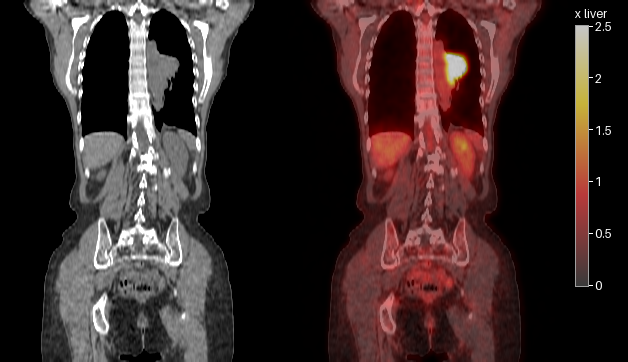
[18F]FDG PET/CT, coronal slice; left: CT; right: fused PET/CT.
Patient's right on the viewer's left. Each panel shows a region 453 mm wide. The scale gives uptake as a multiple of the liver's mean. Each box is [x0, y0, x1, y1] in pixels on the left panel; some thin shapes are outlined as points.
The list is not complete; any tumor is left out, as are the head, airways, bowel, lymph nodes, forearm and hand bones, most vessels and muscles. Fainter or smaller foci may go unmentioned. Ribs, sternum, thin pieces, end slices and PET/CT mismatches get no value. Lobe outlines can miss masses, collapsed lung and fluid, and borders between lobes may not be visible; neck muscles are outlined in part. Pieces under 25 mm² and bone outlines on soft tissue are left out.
The plane lies in the back part of the trunk.
Outlined structures:
Left kidney: [165, 134, 187, 171]
Right kidney: [99, 172, 101, 177]
Liver: [86, 134, 122, 168]; mean uptake on this slice 1.0 times the whole liver's mean
Left lower lobe: [154, 66, 195, 133]; mean uptake 0.3 times the liver's
Right lower lobe: [82, 41, 128, 136]; mean uptake 0.3 times the liver's
Left upper lobe: [149, 9, 192, 77]; mean uptake 0.2 times the liver's
Right upper lobe: [86, 12, 128, 52]; mean uptake 0.2 times the liver's
Spleen: [180, 131, 194, 149]
Aorta: outline 150,41 154,41 155,44 155,49 151,53 155,62 155,77 150,78 150,83 156,94 158,90 162,90 159,105 156,105 149,83 148,56 151,53 148,52 148,44
Left deep back muscles: [146, 175, 173, 221] and [143, 0, 155, 5]; mean uptake 0.3 times the liver's
Right deep back muscles: [102, 162, 137, 230] and [121, 0, 135, 5]; mean uptake 0.4 times the liver's
Left gluteus maximus: [163, 240, 210, 355]; mean uptake 0.3 times the liver's
Right gluteus maximus: [57, 250, 91, 361]; mean uptake 0.3 times the liver's
Left gluteus medius: [179, 225, 191, 255]
Right gluteus medius: [79, 222, 97, 264]; mean uptake 0.4 times the liver's
Left ilium: [166, 218, 181, 264]; mean uptake 0.5 times the liver's
Right ilium: [94, 218, 110, 267]; mean uptake 0.6 times the liver's
Right ischium: [93, 293, 108, 333]; mean uptake 0.5 times the liver's
Sacrum: [110, 237, 166, 264]; mean uptake 0.5 times the liver's
Left scapula: outline 194,22 207,22 205,52 210,59 211,74 202,102 199,102 199,97 205,80 203,34 and [216, 0, 227, 11]
Right scapula: outline 83,16 87,16 87,21 79,25 73,41 74,55 69,69 68,80 71,86 74,87 75,93 71,93 66,83 66,75 69,59 72,55 72,37 74,33 72,19 82,19 and [59, 0, 65, 5]; mean uptake 0.4 times the liver's
Vertebrae (parts of 16 levels): [135, 0, 145, 8] and [121, 6, 134, 15] and [141, 9, 150, 15] and [129, 22, 145, 33] and [130, 34, 145, 46] and [130, 50, 145, 58] and [129, 59, 145, 71] and [129, 72, 145, 86] and [129, 84, 147, 96] and [129, 97, 150, 111] and [131, 112, 151, 127] and [132, 131, 137, 146] and [147, 131, 153, 143] and [137, 147, 158, 174] and [130, 150, 134, 158] and [153, 165, 156, 174] and [164, 169, 169, 177] and [140, 175, 146, 186] and [154, 184, 156, 189] and [137, 190, 144, 205] and [135, 209, 144, 221] and [124, 225, 152, 236]; mean uptake 0.7 times the liver's
Right ribs: [113, 6, 123, 11] and [91, 16, 100, 30] and [83, 37, 88, 46] and [80, 53, 84, 58] and [78, 62, 82, 71] and [78, 75, 81, 83] and [79, 90, 82, 99] and [78, 112, 79, 124] and [127, 115, 129, 124] and [80, 137, 82, 149] and [86, 169, 88, 177]
Left ribs: [151, 9, 158, 11] and [146, 19, 148, 24] and [181, 22, 188, 30] and [189, 41, 194, 49] and [192, 53, 196, 61] and [194, 69, 197, 77] and [194, 81, 196, 89] and [192, 97, 196, 108] and [195, 115, 199, 127] and [197, 137, 199, 149] and [193, 162, 196, 171]
There is a focus of increased uptake in the chest, left of the midline, next to the left upper lobe and the left lower lobe (peak above 2.5 times the liver's mean, the top of the scale), at [156, 53, 180, 83].